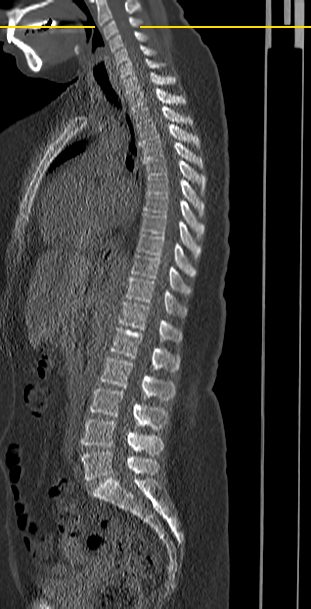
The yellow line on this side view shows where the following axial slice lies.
The slice is at C3.
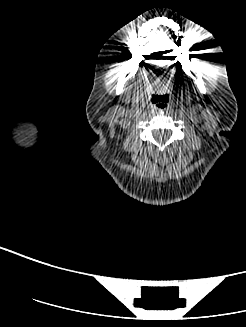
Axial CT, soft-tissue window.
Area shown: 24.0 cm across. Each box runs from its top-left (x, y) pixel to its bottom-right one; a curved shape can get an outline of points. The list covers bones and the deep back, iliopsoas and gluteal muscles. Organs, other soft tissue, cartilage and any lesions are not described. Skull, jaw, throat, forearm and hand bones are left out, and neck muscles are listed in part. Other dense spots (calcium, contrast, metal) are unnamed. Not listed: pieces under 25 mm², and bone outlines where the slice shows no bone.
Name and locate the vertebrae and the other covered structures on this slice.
C3 vertebra: (136, 115) to (183, 144)